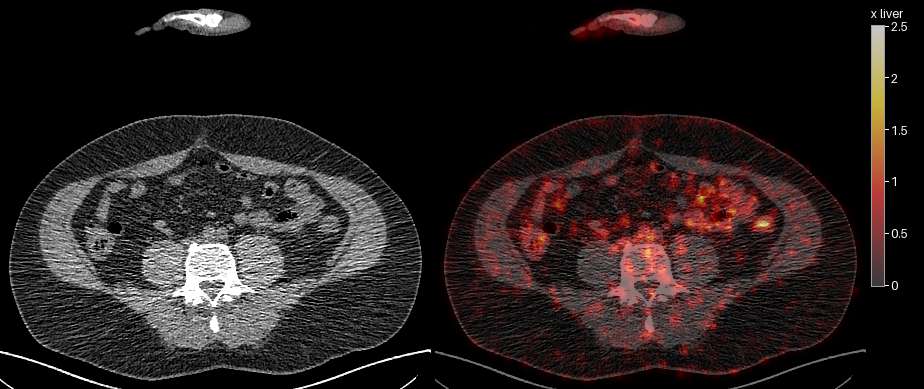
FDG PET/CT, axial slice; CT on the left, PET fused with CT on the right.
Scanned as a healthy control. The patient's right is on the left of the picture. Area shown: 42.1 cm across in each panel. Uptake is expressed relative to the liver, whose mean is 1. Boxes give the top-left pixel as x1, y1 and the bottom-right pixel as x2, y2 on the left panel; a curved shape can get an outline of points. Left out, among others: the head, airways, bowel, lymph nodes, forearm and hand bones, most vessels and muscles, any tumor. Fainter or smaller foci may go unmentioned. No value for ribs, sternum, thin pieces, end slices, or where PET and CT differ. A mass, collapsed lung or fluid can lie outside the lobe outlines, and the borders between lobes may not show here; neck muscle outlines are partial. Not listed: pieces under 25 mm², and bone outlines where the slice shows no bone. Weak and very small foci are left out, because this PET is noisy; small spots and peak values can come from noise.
Abdominal level.
[{"structure": "left common iliac artery", "location": "x1=217 y1=228 x2=227 y2=237"}, {"structure": "right common iliac artery", "location": "x1=203 y1=225 x2=214 y2=236"}, {"structure": "left common iliac vein", "location": "x1=203 y1=237 x2=213 y2=241"}, {"structure": "left deep back muscles", "location": "x1=222 y1=297 x2=278 y2=345", "uptake": "mean uptake 0.2 times the liver's"}, {"structure": "right deep back muscles", "location": "x1=149 y1=303 x2=208 y2=347", "uptake": "mean uptake 0.2 times the liver's"}, {"structure": "left psoas", "location": "x1=235 y1=235 x2=281 y2=284", "uptake": "mean uptake 0.3 times the liver's"}, {"structure": "right psoas", "location": "x1=143 y1=240 x2=184 y2=284", "uptake": "mean uptake 0.1 times the liver's"}, {"structure": "vertebrae (parts of two levels)", "location": "x1=174 y1=243 x2=253 y2=305 and x1=225 y1=295 x2=231 y2=301 and x1=194 y1=297 x2=201 y2=302 and x1=211 y1=315 x2=218 y2=330", "uptake": "mean uptake 0.6 times the liver's"}]